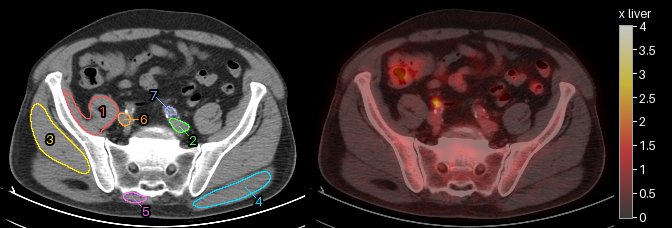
18F-FDG PET/CT, transverse slice; left: CT; right: fused PET/CT.
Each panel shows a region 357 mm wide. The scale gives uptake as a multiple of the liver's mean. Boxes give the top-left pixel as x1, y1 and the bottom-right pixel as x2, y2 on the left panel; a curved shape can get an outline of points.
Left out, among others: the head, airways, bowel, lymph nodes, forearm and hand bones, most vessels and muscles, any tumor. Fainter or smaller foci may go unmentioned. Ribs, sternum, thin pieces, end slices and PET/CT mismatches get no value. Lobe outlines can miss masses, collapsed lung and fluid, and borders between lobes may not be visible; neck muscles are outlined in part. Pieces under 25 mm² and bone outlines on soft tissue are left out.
Pelvis.
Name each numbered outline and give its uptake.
1: right iliopsoas, mean uptake 0.4 times the liver's
2: left iliac vein
3: right gluteus medius, mean uptake 0.3 times the liver's
4: left gluteus maximus, mean uptake 0.2 times the liver's
5: right deep back muscles
6: right iliac vein
7: left iliac artery
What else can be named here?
Right iliac artery: x1=125 y1=103 x2=134 y2=113
Left deep back muscles: x1=162 y1=197 x2=172 y2=204
Right gluteus maximus: outline 36,157 42,157 79,178 70,181 71,188 80,191 88,186 94,187 105,198 101,201 88,201 49,186 38,177 33,168; mean uptake 0.3 times the liver's
Left gluteus medius: outline 268,107 274,108 279,120 277,139 269,157 251,169 214,184 212,179 219,165 255,135; mean uptake 0.2 times the liver's
Left gluteus minimus: x1=253 y1=115 x2=259 y2=128
Right gluteus minimus: outline 45,91 47,91 51,97 63,128 52,118 44,98
Left iliopsoas: x1=194 y1=91 x2=250 y2=141; mean uptake 0.3 times the liver's
Left ilium: outline 251,83 261,84 265,87 265,92 257,104 250,129 220,158 203,190 195,196 192,195 189,185 196,161 201,154 201,146 222,141 237,128 252,100; mean uptake 0.7 times the liver's
Right ilium: outline 56,72 61,75 60,90 73,119 87,133 103,138 103,148 113,180 113,187 108,192 98,186 84,147 62,123 57,113 53,94 45,81 48,75; mean uptake 0.8 times the liver's
Sacrum: x1=105 y1=138 x2=199 y2=196; mean uptake 0.7 times the liver's
There is also increased uptake at x1=124 y1=99 x2=130 y2=106 (peak uptake 3.0 times the liver's mean).